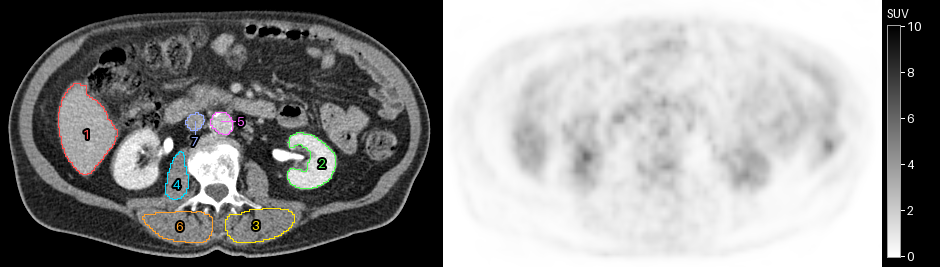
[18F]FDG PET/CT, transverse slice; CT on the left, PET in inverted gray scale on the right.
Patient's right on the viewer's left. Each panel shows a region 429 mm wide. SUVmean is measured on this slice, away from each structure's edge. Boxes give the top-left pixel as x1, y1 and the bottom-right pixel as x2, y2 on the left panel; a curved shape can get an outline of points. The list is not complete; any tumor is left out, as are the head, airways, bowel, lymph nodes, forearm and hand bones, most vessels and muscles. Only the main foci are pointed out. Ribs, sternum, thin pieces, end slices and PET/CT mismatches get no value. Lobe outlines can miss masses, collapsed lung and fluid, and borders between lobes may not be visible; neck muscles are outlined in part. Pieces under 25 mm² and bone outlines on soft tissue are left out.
Abdomen.
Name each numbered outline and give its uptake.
1: liver, SUVmean 2.2
2: left kidney, SUVmean 2.5
3: left deep back muscles, SUVmean 0.7
4: right psoas, SUVmean 0.9
5: aorta, SUVmean 2.3
6: right deep back muscles, SUVmean 0.8
7: inferior vena cava, SUVmean 1.7
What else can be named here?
Right kidney: x1=113 y1=129 x2=158 y2=188; SUVmean 2.2
Pancreas: x1=190 y1=85 x2=231 y2=107; SUVmean 2.0
Left psoas: x1=245 y1=162 x2=268 y2=198; SUVmean 0.9
Vertebra: outline 224,146 238,152 235,191 260,207 244,202 236,205 229,201 222,202 218,210 209,202 201,201 181,207 201,191 216,203 229,194 229,186 224,182 202,185 189,171 189,163 195,157 212,155; SUVmean 2.4
Increased uptake in or close to the right kidney lies at x1=139 y1=150 x2=148 y2=162; peak SUV 5.9 in this picture.